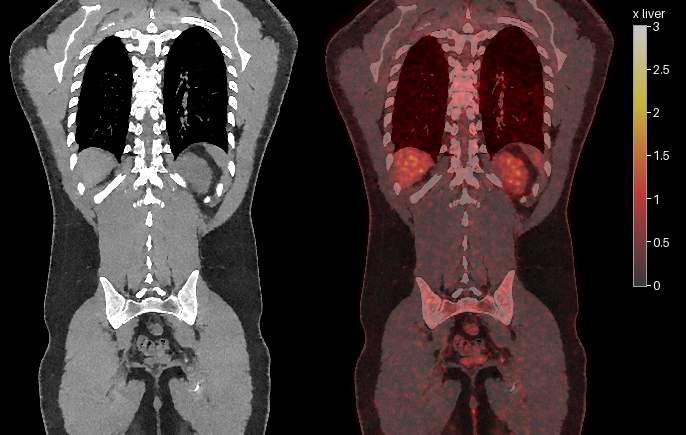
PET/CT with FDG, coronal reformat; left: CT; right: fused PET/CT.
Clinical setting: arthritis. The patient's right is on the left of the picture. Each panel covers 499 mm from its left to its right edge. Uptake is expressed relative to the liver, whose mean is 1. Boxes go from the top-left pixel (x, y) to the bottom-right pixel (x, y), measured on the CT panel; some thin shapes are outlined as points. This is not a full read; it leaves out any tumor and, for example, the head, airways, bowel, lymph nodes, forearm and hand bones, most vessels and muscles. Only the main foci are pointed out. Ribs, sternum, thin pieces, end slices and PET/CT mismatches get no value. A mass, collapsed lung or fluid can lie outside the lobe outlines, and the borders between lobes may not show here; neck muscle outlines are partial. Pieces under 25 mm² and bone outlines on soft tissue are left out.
The plane lies in the back part of the trunk.
The left kidney is at (182, 152) to (210, 190), mean uptake 1.1 times the liver's. Liver (77, 147) to (113, 185): mean uptake on this slice 1.0 times the whole liver's mean. The left lower lobe is at (163, 46) to (228, 155), mean uptake 0.4 times the liver's. Right lower lobe, (75, 55) to (132, 158), mean uptake 0.4 times the liver's. Left upper lobe (172, 25) to (225, 71): mean uptake 0.3 times the liver's. The right upper lobe is at (91, 35) to (126, 56), mean uptake 0.3 times the liver's. Spleen at (205, 145) to (226, 170). Left deep back muscles (152, 190) to (198, 284) and (154, 0) to (173, 29) and (169, 181) to (172, 186): mean uptake 0.2 times the liver's. Right deep back muscles, (97, 192) to (146, 291) and (127, 1) to (148, 30), mean uptake 0.2 times the liver's. The left gluteus maximus is at (172, 295) to (249, 434), mean uptake 0.2 times the liver's. Right gluteus maximus (61, 299) to (140, 434): mean uptake 0.2 times the liver's. Left gluteus medius (197, 277) to (212, 311): mean uptake 0.2 times the liver's. The right gluteus medius is at (94, 285) to (104, 318), mean uptake 0.2 times the liver's. Left ilium, (178, 269) to (198, 324), mean uptake 0.6 times the liver's. The left ischium is at (194, 381) to (199, 391). Right ilium, (99, 276) to (123, 328), mean uptake 0.7 times the liver's. Sacrum, (121, 295) to (181, 321) and (152, 286) to (165, 294) and (135, 287) to (146, 296), mean uptake 0.6 times the liver's. Left scapula at outline (213, 0) (220, 0) (221, 6) (229, 11) (237, 24) (237, 33) (235, 34) (237, 43) (249, 54) (249, 58) (243, 68) (243, 62) (241, 61) (235, 39) (235, 22) (229, 12) (220, 8) (217, 2). The right scapula is at outline (97, 4) (98, 6) (97, 6) (96, 8) (94, 8) (93, 9) (90, 9) (87, 11) (87, 13) (84, 17) (84, 21) (83, 21) (82, 22) (82, 24) (80, 25) (78, 27) (78, 28) (77, 28) (73, 32) (73, 38) (72, 40) (71, 40) (69, 42) (65, 50) (65, 60) (64, 61) (64, 63) (62, 65) (62, 71) (61, 72) (61, 79) (60, 80) (58, 80) (58, 77) (55, 73) (55, 70) (54, 69) (54, 65) (55, 64) (55, 62) (60, 61) (63, 59) (63, 57) (65, 55) (65, 47) (68, 41) (69, 36) (71, 34) (71, 32) (74, 29) (75, 29) (77, 26) (78, 26) (82, 23) (82, 21) (85, 16) (85, 9) (83, 6) (84, 5) (86, 6) (92, 6) (93, 5) (96, 5), mean uptake 0.4 times the liver's. Vertebrae (parts of 16 levels), (149, 9) to (153, 16) and (146, 21) to (157, 31) and (130, 29) to (170, 43) and (154, 41) to (160, 59) and (136, 42) to (146, 53) and (136, 60) to (157, 75) and (135, 76) to (157, 90) and (133, 91) to (158, 105) and (135, 107) to (145, 118) and (147, 107) to (158, 118) and (152, 122) to (159, 133) and (135, 124) to (141, 133) and (133, 137) to (142, 153) and (152, 139) to (160, 153) and (131, 156) to (165, 184) and (158, 176) to (163, 186) and (133, 179) to (139, 188) and (171, 186) to (173, 189) and (140, 187) to (158, 203) and (133, 201) to (137, 205) and (161, 201) to (164, 206) and (145, 211) to (151, 224) and (146, 235) to (150, 249) and (146, 256) to (150, 265) and (145, 272) to (151, 281), mean uptake 0.7 times the liver's. Right ribs at (108, 22) to (114, 25) and (116, 30) to (129, 36) and (126, 44) to (134, 50) and (79, 45) to (92, 59) and (132, 56) to (137, 66) and (74, 65) to (82, 75) and (133, 71) to (136, 80) and (70, 81) to (79, 91) and (132, 87) to (135, 95) and (68, 97) to (76, 108) and (131, 104) to (135, 114) and (68, 114) to (74, 126) and (129, 122) to (134, 131) and (68, 132) to (73, 146) and (124, 145) to (129, 153) and (70, 155) to (75, 169) and outline (119, 174) (123, 175) (123, 179) (98, 203) (94, 203) (94, 196) (103, 191) and (77, 184) to (82, 195). Left ribs: outline (188, 16) (209, 22) (211, 25) (215, 26) (221, 36) (204, 25) (181, 21) (183, 17) and (171, 30) to (179, 38) and (161, 46) to (168, 54) and (221, 47) to (231, 58) and (158, 60) to (163, 70) and (228, 66) to (235, 76) and (157, 74) to (160, 83) and (230, 82) to (236, 91) and (157, 89) to (160, 96) and (229, 96) to (235, 109) and (157, 102) to (162, 113) and (228, 114) to (234, 126) and (160, 121) to (165, 130) and (229, 134) to (234, 148) and (163, 145) to (170, 151) and (229, 162) to (234, 176) and (169, 174) to (184, 185) and (216, 185) to (222, 195) and (205, 197) to (209, 203).